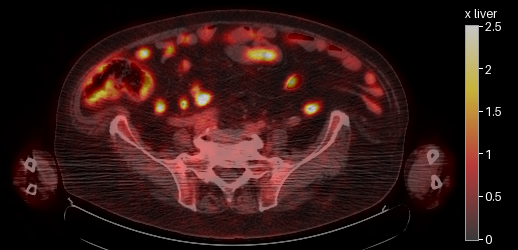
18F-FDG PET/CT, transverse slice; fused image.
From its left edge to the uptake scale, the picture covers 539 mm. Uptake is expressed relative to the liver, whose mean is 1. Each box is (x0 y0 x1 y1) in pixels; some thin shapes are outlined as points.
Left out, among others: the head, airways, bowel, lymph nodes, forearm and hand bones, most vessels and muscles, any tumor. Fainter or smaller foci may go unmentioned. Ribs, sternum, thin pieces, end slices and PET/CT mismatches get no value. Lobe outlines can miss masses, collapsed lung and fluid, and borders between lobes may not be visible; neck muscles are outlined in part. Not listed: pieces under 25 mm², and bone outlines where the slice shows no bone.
The slice passes through the pelvis.
Left iliac artery: (287 117 299 125) and (258 121 264 127). Right iliac artery: (171 110 215 123). Left iliac vein: (244 123 259 133). Right iliac vein at (194 121 206 131). Left deep back muscles, (234 188 256 212), mean uptake 0.3 times the liver's. Right deep back muscles (197 187 224 212): mean uptake 0.3 times the liver's. Left gluteus maximus: (282 191 311 207). The right gluteus maximus is at (151 190 174 204). Left gluteus medius outline 341,132 347,136 347,150 340,169 318,182 284,194 283,189 288,180 301,167 330,149: mean uptake 0.3 times the liver's. Right gluteus medius outline 118,140 165,170 172,178 175,190 169,192 130,169 114,148 114,142: mean uptake 0.3 times the liver's. Left iliacus: outline 326,121 326,131 317,148 298,159 291,160 287,157 289,153 308,146 316,138. The left psoas is at (269 129 287 150), mean uptake 0.3 times the liver's. Right psoas, (174 130 189 150), mean uptake 0.5 times the liver's. The right iliopsoas is at (155 150 174 156). Left ilium outline 334,111 344,114 348,124 340,128 326,149 302,163 286,177 279,188 274,206 260,210 259,199 273,172 281,162 296,163 312,153 324,140: mean uptake 0.6 times the liver's. The right ilium is at outline 120,115 125,117 132,135 147,151 158,159 177,158 193,190 195,210 178,201 177,185 164,165 111,134 111,122, mean uptake 0.7 times the liver's. The sacrum is at (178 141 281 194), mean uptake 0.6 times the liver's.
There is increased uptake outside the named organs at (197 94 208 104), (254 52 272 58), (307 105 315 112), (142 50 147 55), (158 104 162 110) and (288 79 293 84) (brightest of these: peak above 2.5 times the liver's mean, the top of the scale).